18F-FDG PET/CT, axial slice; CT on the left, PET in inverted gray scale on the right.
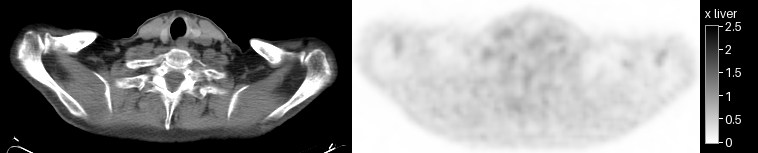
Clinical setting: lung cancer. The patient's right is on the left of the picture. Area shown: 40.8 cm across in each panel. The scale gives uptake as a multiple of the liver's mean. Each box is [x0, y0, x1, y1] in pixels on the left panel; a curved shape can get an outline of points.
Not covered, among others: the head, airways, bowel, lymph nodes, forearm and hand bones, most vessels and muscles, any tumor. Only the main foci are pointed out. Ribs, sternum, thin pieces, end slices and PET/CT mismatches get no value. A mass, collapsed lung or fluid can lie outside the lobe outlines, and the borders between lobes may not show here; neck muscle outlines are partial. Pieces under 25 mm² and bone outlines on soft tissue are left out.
Level of the thoracic inlet.
The left thyroid lobe is at [192, 28, 200, 37]. The right thyroid lobe is at [160, 25, 169, 41]. The left deep back muscles are at [174, 96, 201, 125], mean uptake 0.5 times the liver's. Right deep back muscles [141, 93, 163, 122]: mean uptake 0.6 times the liver's. The left clavicle is at [252, 41, 287, 63] and [300, 54, 304, 61], mean uptake 0.2 times the liver's. Right clavicle, [44, 33, 94, 52], mean uptake 0.3 times the liver's. Left scapula: outline 323,61 325,66 313,92 266,123 266,119 294,96 312,70 and [304, 52, 316, 64] and [229, 93, 239, 110]. The right scapula is at outline 37,38 43,41 43,49 38,56 39,63 85,112 83,115 75,114 52,87 34,76 27,68 21,52 27,54 and [106, 84, 109, 102]. The vertebrae (parts of three levels) are at [161, 49, 192, 66] and [152, 63, 178, 78] and [178, 67, 208, 92] and outline 155,77 163,80 168,92 179,93 167,128 167,111 161,95 156,91 140,90 144,83 and [187, 85, 204, 98], mean uptake 0.5 times the liver's. Right ribs: [127, 60, 155, 68] and [118, 74, 147, 88]. Left ribs at [204, 69, 224, 78] and [201, 87, 223, 93].